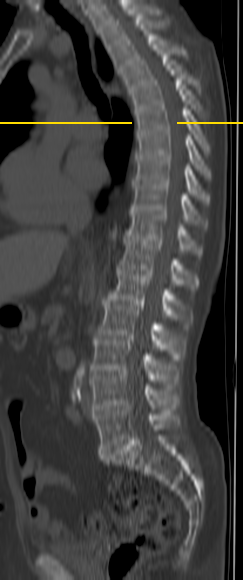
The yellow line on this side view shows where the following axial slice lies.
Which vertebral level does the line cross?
The slice is at T7.
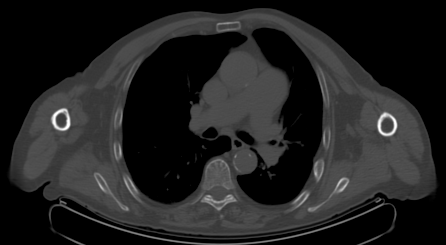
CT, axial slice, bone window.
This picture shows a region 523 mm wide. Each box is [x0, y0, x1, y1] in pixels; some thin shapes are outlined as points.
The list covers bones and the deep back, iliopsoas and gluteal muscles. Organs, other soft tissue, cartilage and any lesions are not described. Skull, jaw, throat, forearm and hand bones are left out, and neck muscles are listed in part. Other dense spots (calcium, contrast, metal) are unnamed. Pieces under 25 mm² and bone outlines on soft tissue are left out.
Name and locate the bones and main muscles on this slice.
[{"structure": "T7 vertebra", "location": "[204, 159, 232, 189] and [201, 195, 235, 209]"}, {"structure": "left 4th rib", "location": "[318, 71, 329, 107]"}, {"structure": "left 5th rib", "location": "[323, 130, 329, 149]"}, {"structure": "left 6th rib", "location": "[314, 161, 323, 182]"}, {"structure": "left 7th rib", "location": "[286, 192, 308, 211]"}, {"structure": "right 4th rib", "location": "[124, 61, 139, 89]"}, {"structure": "right 5th rib", "location": "[114, 109, 121, 128]"}, {"structure": "right 6th rib", "location": "[114, 143, 121, 161]"}, {"structure": "right 7th rib", "location": "[124, 176, 142, 202]"}, {"structure": "right 8th rib", "location": "[188, 189, 203, 204]"}, {"structure": "sternum", "location": "[216, 21, 240, 31]"}, {"structure": "left humerus", "location": "[377, 111, 396, 135]"}, {"structure": "right humerus", "location": "[51, 107, 70, 130]"}, {"structure": "left scapula", "location": "outline 343,176 346,176 348,178 348,182 341,191 334,193 325,202 314,210 308,210 309,207 316,206 325,201 334,190 340,178"}, {"structure": "right scapula", "location": "outline 95,172 101,174 110,190 128,208 127,210 123,209 110,194 99,186 94,177"}, {"structure": "left deep back muscles", "location": "[225, 206, 254, 222]"}, {"structure": "right deep back muscles", "location": "[181, 206, 214, 220]"}]